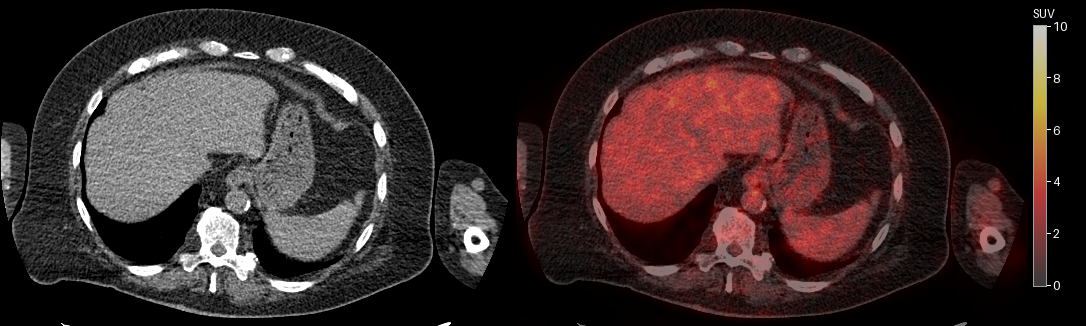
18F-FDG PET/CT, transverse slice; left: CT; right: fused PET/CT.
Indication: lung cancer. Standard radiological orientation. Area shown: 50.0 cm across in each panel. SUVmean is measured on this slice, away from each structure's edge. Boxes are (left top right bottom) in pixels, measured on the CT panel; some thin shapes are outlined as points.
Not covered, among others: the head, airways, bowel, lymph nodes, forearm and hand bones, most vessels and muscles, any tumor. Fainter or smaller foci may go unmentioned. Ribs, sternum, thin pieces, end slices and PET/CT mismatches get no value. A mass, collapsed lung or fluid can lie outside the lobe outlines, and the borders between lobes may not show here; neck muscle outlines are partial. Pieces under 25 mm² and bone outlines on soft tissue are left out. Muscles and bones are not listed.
Lower chest and upper abdomen.
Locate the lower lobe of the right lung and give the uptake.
At (83 185 200 262) and (92 100 105 118); mean SUV 0.7.
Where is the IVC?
At (192 157 210 176).
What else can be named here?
Stomach with its contents: (255 105 314 209); mean SUV 1.6
Liver: (84 71 276 221); mean SUV 2.9
Lower lobe of the left lung: outline 260,223 267,237 266,247 289,266 336,259 328,266 299,275 274,275 261,266 254,249 252,233
Spleen: (266 193 362 259); mean SUV 2.5
Aorta: (226 190 250 213); mean SUV 2.8